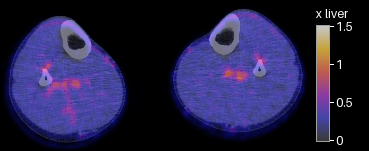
PET/CT with FDG, axial slice; PET fused with CT.
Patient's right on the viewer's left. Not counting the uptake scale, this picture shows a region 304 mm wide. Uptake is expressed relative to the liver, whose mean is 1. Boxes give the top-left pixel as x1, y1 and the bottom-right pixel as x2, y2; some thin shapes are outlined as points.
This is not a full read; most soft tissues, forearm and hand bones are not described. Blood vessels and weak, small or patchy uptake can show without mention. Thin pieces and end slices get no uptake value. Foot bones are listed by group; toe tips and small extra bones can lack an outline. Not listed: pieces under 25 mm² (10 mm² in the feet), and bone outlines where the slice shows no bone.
The slice passes through the lower legs.
Left fibula: x1=253 y1=60 x2=265 y2=76. Right fibula: x1=39 y1=69 x2=51 y2=86. Left tibia, x1=209 y1=13 x2=239 y2=55, mean uptake 0.1 times the liver's. The right tibia is at x1=60 y1=20 x2=90 y2=59, mean uptake 0.1 times the liver's.